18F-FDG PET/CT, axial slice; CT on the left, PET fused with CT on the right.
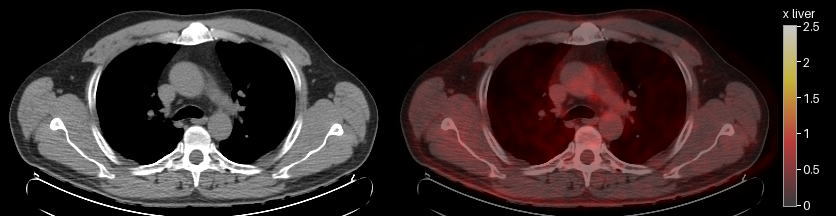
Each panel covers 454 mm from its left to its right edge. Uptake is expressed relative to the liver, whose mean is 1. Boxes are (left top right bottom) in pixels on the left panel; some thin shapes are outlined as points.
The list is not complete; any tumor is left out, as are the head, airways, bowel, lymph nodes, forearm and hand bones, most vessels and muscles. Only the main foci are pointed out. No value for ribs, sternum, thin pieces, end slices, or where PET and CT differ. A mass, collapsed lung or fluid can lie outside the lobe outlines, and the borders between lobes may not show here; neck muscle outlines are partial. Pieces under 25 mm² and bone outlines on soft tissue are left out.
Chest.
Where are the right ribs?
At (89 70 99 107) and outline 93,129 98,132 109,148 116,163 102,150 and outline 180,143 182,144 181,154 160,171 136,174 141,171 140,167 151,165 172,153.
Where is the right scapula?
Outline 55,118 63,123 69,140 87,157 101,164 113,175 112,177 100,175 99,167 83,156 68,141 61,128 51,128 50,124.
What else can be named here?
Right lower lobe: outline 181,135 173,150 167,152 157,160 148,162 147,164 142,164 138,161 146,160 153,154 160,153 168,144 174,142
Left upper lobe: (217 42 294 130); mean uptake 0.2 times the liver's
Left scapula: outline 334,124 340,125 341,134 330,134 320,148 294,164 289,169 287,176 276,177 273,175 318,148
Left ribs: (283 56 300 88) and outline 298,120 300,122 298,133 288,149 280,156 284,144 and outline 212,144 231,163 253,166 259,171 249,174 233,172 230,166 224,165 212,156 210,151
Vertebrae (parts of two levels): (188 127 207 134) and (168 131 223 171) and (191 170 199 185)
Aorta: (170 62 202 96) and (208 112 231 139); mean uptake 0.5 times the liver's
Right upper lobe: (97 43 183 161); mean uptake 0.2 times the liver's
Left deep back muscles: (201 171 230 190); mean uptake 0.3 times the liver's
Sternum: (176 24 212 44)
Left lower lobe: (220 121 285 164); mean uptake 0.3 times the liver's
Right deep back muscles: (160 170 191 190); mean uptake 0.2 times the liver's